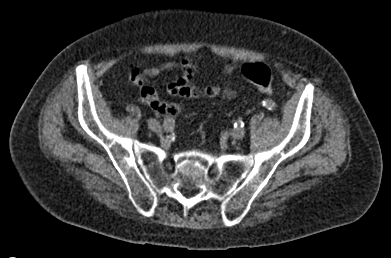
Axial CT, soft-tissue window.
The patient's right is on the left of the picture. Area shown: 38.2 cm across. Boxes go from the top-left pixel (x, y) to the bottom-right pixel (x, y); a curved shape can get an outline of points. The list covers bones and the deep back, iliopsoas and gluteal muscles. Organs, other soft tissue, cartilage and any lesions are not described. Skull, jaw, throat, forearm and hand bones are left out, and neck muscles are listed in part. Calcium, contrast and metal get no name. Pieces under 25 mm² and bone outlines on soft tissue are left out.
The slice passes through the pelvis.
Labeled structures:
- Left ilium: outline (308, 84) (313, 85) (309, 138) (301, 149) (276, 165) (267, 183) (252, 200) (249, 210) (236, 224) (227, 226) (222, 218) (222, 204) (250, 175) (254, 156) (270, 150) (290, 132)
- Right ilium: outline (78, 65) (86, 67) (90, 95) (101, 123) (111, 133) (132, 142) (135, 166) (155, 194) (152, 215) (142, 215) (134, 207) (124, 180) (107, 151) (79, 123)
- Sacrum: (133, 144) to (253, 212)
- Left deep back muscles: (190, 205) to (217, 228)
- Right deep back muscles: (156, 199) to (180, 224)
- Left gluteus maximus: outline (303, 182) (314, 184) (265, 221) (250, 221) (252, 212) (273, 194)
- Right gluteus maximus: (69, 168) to (129, 215)
- Left gluteus medius: outline (332, 111) (339, 111) (345, 120) (342, 162) (329, 171) (300, 174) (263, 193) (279, 169) (302, 159) (323, 144)
- Right gluteus medius: outline (53, 95) (60, 100) (61, 122) (66, 133) (79, 145) (111, 163) (117, 179) (106, 178) (78, 162) (61, 161) (44, 148) (42, 112)
- Left gluteus minimus: outline (315, 94) (322, 95) (329, 105) (322, 136) (314, 147) (289, 158) (309, 138)
- Right gluteus minimus: outline (70, 80) (74, 82) (78, 121) (97, 142) (98, 148) (82, 141) (67, 122) (62, 108) (62, 91)
- Left iliopsoas: (250, 86) to (303, 150)
- Right iliopsoas: (92, 86) to (140, 136)